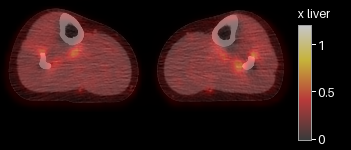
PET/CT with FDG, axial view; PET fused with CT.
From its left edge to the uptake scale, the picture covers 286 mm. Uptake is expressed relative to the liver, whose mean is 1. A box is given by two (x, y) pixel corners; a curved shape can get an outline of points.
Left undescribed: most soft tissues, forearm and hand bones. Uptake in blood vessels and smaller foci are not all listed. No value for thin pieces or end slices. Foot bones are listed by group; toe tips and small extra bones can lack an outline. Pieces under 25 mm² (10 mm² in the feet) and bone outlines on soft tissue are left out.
The slice passes through the lower legs.
Left fibula at (243, 56)-(254, 69). The right fibula is at (39, 53)-(50, 69). Left tibia, (212, 15)-(237, 47), mean uptake 0.1 times the liver's. Right tibia, (59, 13)-(83, 45), mean uptake 0.1 times the liver's.